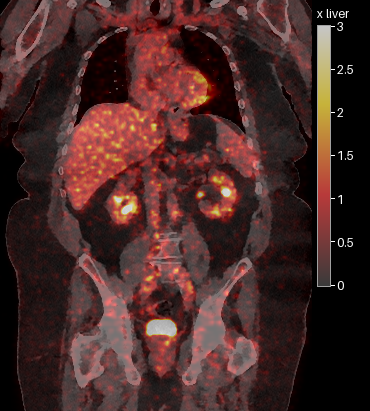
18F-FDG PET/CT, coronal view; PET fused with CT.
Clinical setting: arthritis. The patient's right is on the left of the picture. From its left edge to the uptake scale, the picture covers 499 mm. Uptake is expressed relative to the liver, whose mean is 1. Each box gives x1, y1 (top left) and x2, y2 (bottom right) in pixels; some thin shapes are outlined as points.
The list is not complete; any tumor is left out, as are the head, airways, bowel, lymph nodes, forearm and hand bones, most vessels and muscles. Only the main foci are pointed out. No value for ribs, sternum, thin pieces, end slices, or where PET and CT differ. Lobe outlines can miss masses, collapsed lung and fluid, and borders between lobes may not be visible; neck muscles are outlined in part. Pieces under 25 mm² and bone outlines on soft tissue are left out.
The plane lies in the middle of the trunk.
Outlined structures:
- Left kidney: x1=198 y1=167 x2=235 y2=216; about 1.5 x liver
- Right kidney: x1=105 y1=181 x2=137 y2=223; about 1.9 x liver
- Liver: x1=65 y1=102 x2=160 y2=209; mean uptake on this slice 1.1 times the whole liver's mean
- Lower lobe of the left lung: outline 203,104 218,105 238,112 242,119 243,129 235,121 224,115 212,113 211,111 192,113 191,110 194,107; about 0.2 x liver
- Lower lobe of the right lung: x1=75 y1=109 x2=85 y2=123 and x1=112 y1=100 x2=120 y2=101
- Middle lobe of the right lung: x1=77 y1=71 x2=126 y2=109; about 0.2 x liver
- Upper lobe of the left lung: x1=180 y1=29 x2=237 y2=111; about 0.2 x liver
- Upper lobe of the right lung: x1=83 y1=30 x2=126 y2=76; about 0.2 x liver
- Pancreas: x1=186 y1=152 x2=196 y2=155 and x1=201 y1=156 x2=209 y2=160
- Spleen: x1=216 y1=120 x2=251 y2=175; about 0.7 x liver
- Stomach with its contents: x1=169 y1=120 x2=188 y2=140; about 0.8 x liver
- Left lobe of the thyroid: x1=156 y1=1 x2=170 y2=18
- Right lobe of the thyroid: x1=138 y1=2 x2=150 y2=18
- Heart muscle: x1=178 y1=65 x2=207 y2=108; about 1.4 x liver outside the focus
- Left atrium: x1=159 y1=69 x2=184 y2=98; about 0.8 x liver
- Right atrium: x1=129 y1=76 x2=160 y2=105; about 0.8 x liver
- Left ventricle: x1=178 y1=72 x2=198 y2=98; about 1.0 x liver
- Aorta: x1=133 y1=34 x2=167 y2=78 and x1=166 y1=187 x2=177 y2=215; about 0.8 x liver
- Left iliac vein: x1=175 y1=266 x2=191 y2=298; about 0.9 x liver
- Right iliac vein: x1=140 y1=265 x2=154 y2=295; about 1.0 x liver
- Right common iliac vein: x1=148 y1=250 x2=152 y2=258
- IVC: x1=143 y1=152 x2=158 y2=231 and x1=140 y1=105 x2=160 y2=119; about 0.6 x liver
- Portal or splenic vein: outline 207,149 209,150 206,159 190,160 187,162 187,164 182,164 182,160 179,155 201,157 205,154
- Pulmonary artery: x1=155 y1=47 x2=172 y2=64; about 0.8 x liver
- Left gluteus medius: x1=236 y1=270 x2=255 y2=331; about 0.2 x liver
- Right gluteus medius: x1=66 y1=276 x2=88 y2=335; about 0.2 x liver
- Left gluteus minimus: x1=223 y1=287 x2=236 y2=330; about 0.1 x liver
- Right gluteus minimus: x1=82 y1=275 x2=101 y2=330; about 0.2 x liver
- Left iliopsoas muscle: x1=183 y1=224 x2=235 y2=303; about 0.2 x liver
- Right iliopsoas muscle: x1=96 y1=237 x2=148 y2=301; about 0.2 x liver
- Left iliac bone, acetabulum and ischium: outline 246,256 251,265 234,282 221,304 220,315 224,329 221,333 214,333 209,337 210,341 216,340 216,344 199,360 199,370 195,381 186,385 182,380 182,371 190,365 193,358 194,325 196,324 200,307 210,296 216,294 224,286 236,268 238,261; about 0.3 x liver
- Right iliac bone, acetabulum and ischium: outline 83,252 89,255 106,288 113,292 125,306 131,339 130,359 139,374 139,383 137,384 132,384 128,381 124,370 126,365 123,363 122,357 112,348 117,343 117,330 112,325 103,326 100,323 104,305 93,277 79,265 79,255; about 0.4 x liver
- Left clavicle: x1=210 y1=0 x2=226 y2=6
- Right clavicle: x1=96 y1=0 x2=109 y2=6
- Left femur: x1=206 y1=326 x2=256 y2=374; about 0.2 x liver
- Right femur: x1=70 y1=322 x2=120 y2=386; about 0.2 x liver
- Left humerus: x1=257 y1=0 x2=290 y2=41; about 0.3 x liver
- Right humerus: x1=15 y1=0 x2=50 y2=60; about 0.4 x liver
- Left scapula: x1=238 y1=4 x2=246 y2=18
- Right scapula: x1=67 y1=0 x2=75 y2=6
- Vertebrae (parts of three levels): x1=165 y1=231 x2=171 y2=233 and x1=152 y1=237 x2=181 y2=258 and x1=151 y1=260 x2=179 y2=280; about 0.5 x liver
- Right ribs: x1=115 y1=27 x2=126 y2=33 and x1=97 y1=36 x2=105 y2=43 and x1=84 y1=51 x2=91 y2=59 and x1=77 y1=69 x2=84 y2=75 and x1=76 y1=85 x2=79 y2=94 and x1=72 y1=104 x2=76 y2=114 and x1=68 y1=122 x2=72 y2=133 and x1=62 y1=145 x2=67 y2=155 and x1=58 y1=167 x2=62 y2=174 and x1=60 y1=190 x2=65 y2=196
- Left ribs: x1=185 y1=25 x2=196 y2=29 and x1=206 y1=32 x2=215 y2=38 and x1=221 y1=46 x2=229 y2=53 and x1=230 y1=62 x2=235 y2=70 and x1=235 y1=81 x2=239 y2=90 and x1=238 y1=99 x2=243 y2=108 and x1=242 y1=116 x2=248 y2=125 and x1=247 y1=139 x2=251 y2=148 and x1=253 y1=161 x2=259 y2=169 and x1=255 y1=182 x2=260 y2=193
On PET there is increased uptake at x1=197 y1=192 x2=203 y2=196, x1=211 y1=210 x2=218 y2=214 and x1=221 y1=187 x2=230 y2=196, in or next to the left kidney (highest among them: peak above the display maximum of 3 x liver). On PET there is increased uptake at x1=113 y1=196 x2=122 y2=204, x1=121 y1=201 x2=135 y2=214 and x1=126 y1=196 x2=128 y2=198, in or next to the right kidney (highest among them: peak above the display maximum of 3 x liver).
A focus of increased uptake lies at the edge of the heart muscle, at x1=200 y1=96 x2=207 y2=100; up to 2.4 x liver.
There is increased uptake at x1=146 y1=320 x2=176 y2=336 (peak above the display maximum of 3 x liver).